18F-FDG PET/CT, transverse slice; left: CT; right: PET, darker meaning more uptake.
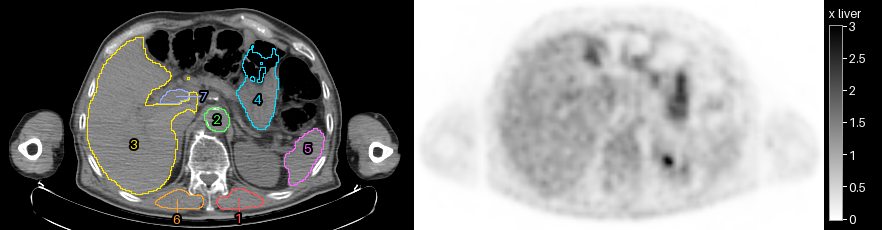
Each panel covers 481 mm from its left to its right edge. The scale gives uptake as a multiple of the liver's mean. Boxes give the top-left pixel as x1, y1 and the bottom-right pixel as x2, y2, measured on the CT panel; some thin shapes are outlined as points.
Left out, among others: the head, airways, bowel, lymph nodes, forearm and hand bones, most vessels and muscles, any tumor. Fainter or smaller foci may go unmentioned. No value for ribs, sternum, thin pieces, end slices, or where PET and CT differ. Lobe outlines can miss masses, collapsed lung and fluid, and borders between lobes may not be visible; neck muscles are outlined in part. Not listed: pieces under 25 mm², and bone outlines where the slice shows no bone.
The slice passes through the abdomen.
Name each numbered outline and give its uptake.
1: left paraspinal muscles, about 0.4 x liver
2: aorta, about 0.9 x liver
3: liver, here 1.0 times the whole liver's mean
4: stomach with its contents, about 1.6 x liver; in or next to it: up to 2.4 x liver
5: spleen, about 0.8 x liver
6: right paraspinal muscles, about 0.4 x liver
7: portal or splenic vein, about 1.1 x liver
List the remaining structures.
Left adrenal: x1=235 y1=126 x2=246 y2=136
Right adrenal: x1=176 y1=135 x2=183 y2=159
Left kidney: x1=238 y1=142 x2=278 y2=186; about 1.3 x liver
Pancreas: x1=201 y1=77 x2=234 y2=98
IVC: x1=172 y1=110 x2=192 y2=134; about 0.9 x liver
Left humerus: x1=366 y1=139 x2=392 y2=162; about 0.2 x liver
Right humerus: x1=19 y1=138 x2=41 y2=159; about 0.2 x liver
Vertebrae (parts of two levels): x1=188 y1=135 x2=228 y2=194 and x1=208 y1=186 x2=220 y2=193 and x1=207 y1=204 x2=212 y2=210; about 1.2 x liver
Right ribs: x1=88 y1=80 x2=93 y2=96 and x1=79 y1=114 x2=84 y2=129 and x1=87 y1=153 x2=100 y2=174 and x1=119 y1=191 x2=139 y2=201
Left ribs: x1=298 y1=45 x2=313 y2=59 and x1=322 y1=82 x2=328 y2=98 and x1=327 y1=114 x2=332 y2=131 and x1=312 y1=157 x2=325 y2=174 and x1=268 y1=192 x2=291 y2=198
Increased uptake in or close to the left kidney lies at x1=249 y1=156 x2=258 y2=165; peak above the display maximum of 3 x liver.